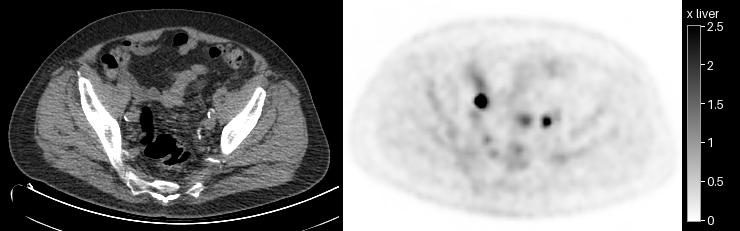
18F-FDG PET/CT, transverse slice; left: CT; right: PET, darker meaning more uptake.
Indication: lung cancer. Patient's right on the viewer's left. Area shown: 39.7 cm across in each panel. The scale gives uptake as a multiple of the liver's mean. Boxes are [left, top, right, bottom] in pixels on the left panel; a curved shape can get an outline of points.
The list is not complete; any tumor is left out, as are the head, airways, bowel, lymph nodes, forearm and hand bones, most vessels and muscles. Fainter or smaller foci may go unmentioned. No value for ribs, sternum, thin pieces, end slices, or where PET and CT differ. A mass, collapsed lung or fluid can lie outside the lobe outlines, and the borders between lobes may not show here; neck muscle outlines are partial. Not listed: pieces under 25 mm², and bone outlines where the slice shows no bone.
Pelvis.
[{"structure": "left iliac artery", "location": "[208, 110, 215, 117]"}, {"structure": "right iliac artery", "location": "[124, 112, 131, 120]"}, {"structure": "left iliac vein", "location": "[204, 118, 214, 129]"}, {"structure": "right iliac vein", "location": "[132, 113, 137, 120]"}, {"structure": "left gluteus maximus", "location": "[203, 161, 295, 199]", "uptake": "about 0.3 x liver"}, {"structure": "right gluteus maximus", "location": "outline 41,141 67,149 94,164 119,181 129,192 129,198 116,197 53,165 42,154", "uptake": "about 0.3 x liver"}, {"structure": "left gluteus medius", "location": "[235, 93, 303, 165]", "uptake": "about 0.3 x liver"}, {"structure": "right gluteus medius", "location": "[38, 80, 102, 157]", "uptake": "about 0.3 x liver"}, {"structure": "left gluteus minimus", "location": "outline 274,90 280,90 284,94 272,123 260,138 247,142 247,136 261,118 267,98", "uptake": "about 0.3 x liver"}, {"structure": "right gluteus minimus", "location": "outline 66,75 73,78 79,105 95,133 94,138 77,126 68,109 64,85", "uptake": "about 0.4 x liver"}, {"structure": "left iliopsoas muscle", "location": "[212, 74, 266, 121]", "uptake": "about 0.3 x liver"}, {"structure": "right iliopsoas muscle", "location": "[81, 66, 129, 117]", "uptake": "about 0.4 x liver"}, {"structure": "left iliac bone", "location": "[222, 88, 265, 153]", "uptake": "about 0.4 x liver"}, {"structure": "right iliac bone", "location": "outline 78,74 87,80 98,102 118,126 121,152 120,163 116,167 111,163 84,112", "uptake": "about 0.6 x liver"}, {"structure": "sacrum", "location": "[126, 172, 178, 201] and [187, 183, 202, 196]", "uptake": "about 0.5 x liver"}]
There is a focus of increased uptake at the edge of the left iliac vein (peak above the display maximum of 2.5 x liver), at [200, 118, 207, 125].
There is increased uptake outside the named organs at [132, 94, 143, 107] (peak above the display maximum of 2.5 x liver).